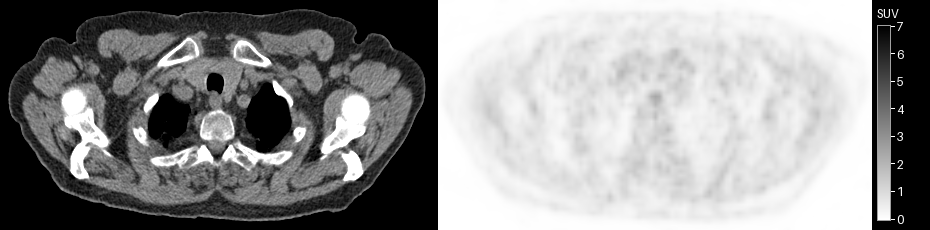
FDG PET/CT, axial view; left: CT; right: PET, darker meaning more uptake.
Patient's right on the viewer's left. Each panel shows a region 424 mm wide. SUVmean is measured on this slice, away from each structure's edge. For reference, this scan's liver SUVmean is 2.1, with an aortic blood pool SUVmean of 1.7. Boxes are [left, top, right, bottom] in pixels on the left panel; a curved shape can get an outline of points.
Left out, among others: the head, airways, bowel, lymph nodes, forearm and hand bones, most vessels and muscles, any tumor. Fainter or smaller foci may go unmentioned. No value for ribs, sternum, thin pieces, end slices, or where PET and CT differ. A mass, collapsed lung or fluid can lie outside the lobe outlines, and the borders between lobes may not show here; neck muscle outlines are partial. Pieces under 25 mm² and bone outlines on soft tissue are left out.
The slice passes through the thoracic inlet.
Left upper lobe, [247, 85, 289, 150], SUVmean 0.5, well below the liver. Right upper lobe: [150, 96, 188, 136]. Left thyroid lobe [216, 61, 241, 100]: SUVmean 1.1, below the liver. Right thyroid lobe [187, 60, 215, 90]: SUVmean 1.1, below the liver. Left deep back muscles [222, 163, 254, 190]: SUVmean 1.1. Right deep back muscles, [176, 163, 212, 192], SUVmean 1.0. Left clavicle, [233, 40, 271, 67], SUVmean 0.9. The right clavicle is at [156, 38, 198, 68], SUVmean 0.7. Left humerus [339, 93, 370, 124]: SUVmean 0.5. Right humerus [61, 88, 89, 114]: SUVmean 0.4. The left scapula is at [321, 115, 365, 180], SUVmean 0.7. Right scapula, [64, 108, 108, 178], SUVmean 0.7. Vertebrae (parts of two levels), [199, 111, 234, 139] and [222, 145, 254, 168] and [179, 146, 212, 168], SUVmean 1.1. Right ribs at [144, 94, 157, 111] and [133, 128, 146, 144] and [151, 147, 194, 165]. The left ribs are at [273, 81, 292, 105] and [293, 127, 305, 141] and outline 236,141 259,154 277,154 285,151 291,155 278,164 262,162 261,159 254,161 236,147.